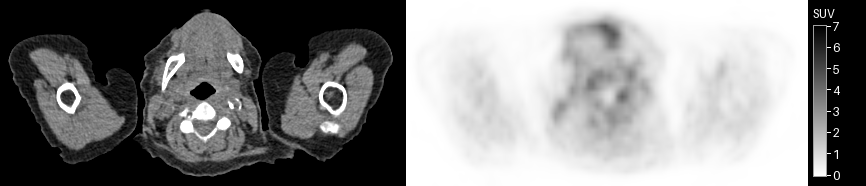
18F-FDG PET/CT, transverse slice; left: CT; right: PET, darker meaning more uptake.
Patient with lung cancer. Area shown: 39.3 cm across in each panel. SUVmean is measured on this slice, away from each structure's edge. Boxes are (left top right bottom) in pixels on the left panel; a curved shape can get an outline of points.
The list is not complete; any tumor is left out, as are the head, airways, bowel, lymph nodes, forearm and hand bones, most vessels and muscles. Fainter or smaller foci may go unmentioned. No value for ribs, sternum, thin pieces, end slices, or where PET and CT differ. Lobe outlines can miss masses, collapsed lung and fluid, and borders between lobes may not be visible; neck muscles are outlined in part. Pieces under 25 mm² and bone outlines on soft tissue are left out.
Level of the middle cervical spine.
On this slice:
Left humerus: (319 81 346 116); SUVmean about 0.8
Right humerus: (57 83 79 114); SUVmean about 1.1
Left scapula: (321 122 341 133)
Cervical vertebrae (parts of two levels): (191 103 215 119) and (179 109 187 116) and (217 118 229 125) and (180 120 192 131) and (219 123 229 128) and (202 129 215 140); SUVmean about 2.7
Focal uptake at the level of the middle of the neck, over 4 cm in front of the spine, near the midline, at (184 22 214 48): peak SUV 4.6 in this picture. A focus of increased uptake lies at the level of the middle of the neck, left of the midline, next to the spine, at (211 87 223 103); peak SUV 4.2 in this picture. Focal uptake at the level of the middle of the neck, right of the midline, in front of the spine, at (179 70 205 91): peak SUV 3.8 in this picture. Focal uptake at the level of the middle of the neck, left of the midline, in front of the spine, at (220 69 228 81): peak SUV 3.5 in this picture.